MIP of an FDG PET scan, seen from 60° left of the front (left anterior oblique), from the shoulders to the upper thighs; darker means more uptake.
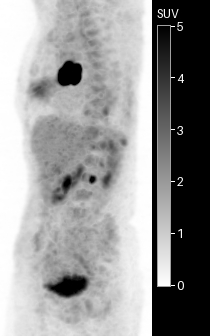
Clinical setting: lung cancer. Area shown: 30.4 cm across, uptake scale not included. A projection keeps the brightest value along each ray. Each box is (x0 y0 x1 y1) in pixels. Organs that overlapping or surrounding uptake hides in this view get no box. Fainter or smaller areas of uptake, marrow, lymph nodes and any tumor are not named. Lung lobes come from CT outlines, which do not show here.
From top to bottom:
Liver: (28 114 94 188); projected value about SUV 2.0
Left kidney: (91 134 125 192); peak over SUV 5, where the scale ends
Right kidney: (43 163 86 209); peak over SUV 5, where the scale ends
Urinary bladder: (42 271 93 299); peak over SUV 5, where the scale ends
Increased uptake in the right lung field, in or next to the right upper lobe covers (53 59 82 87) (peak over SUV 5, where the scale ends). Focal uptake in the chest, right of the midline, at (31 81 52 98): peak SUV 3.6 in this picture.